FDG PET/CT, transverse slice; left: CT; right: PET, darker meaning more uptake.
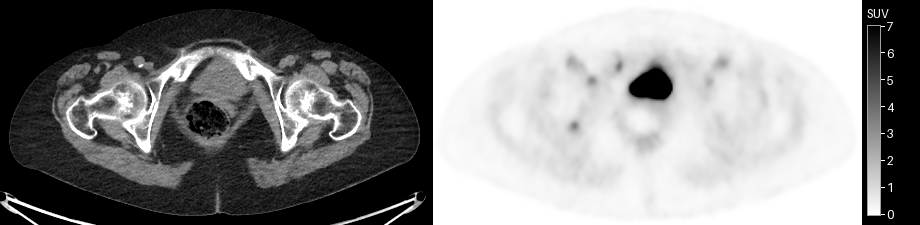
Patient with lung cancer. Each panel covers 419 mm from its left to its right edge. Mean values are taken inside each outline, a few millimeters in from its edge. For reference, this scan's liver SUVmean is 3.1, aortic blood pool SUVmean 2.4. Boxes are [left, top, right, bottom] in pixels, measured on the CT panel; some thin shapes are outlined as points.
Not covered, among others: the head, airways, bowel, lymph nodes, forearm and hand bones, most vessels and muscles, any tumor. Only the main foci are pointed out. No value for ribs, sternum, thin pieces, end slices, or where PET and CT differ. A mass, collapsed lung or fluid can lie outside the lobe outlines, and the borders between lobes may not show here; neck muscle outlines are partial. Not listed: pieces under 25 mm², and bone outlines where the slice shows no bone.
Pelvic level.
Anatomy and uptake:
- Bladder: [190, 57, 247, 99]; peak above the display maximum of SUV 7
- Left femoral artery: [286, 55, 295, 64]
- Right femoral artery: [134, 56, 143, 66]
- Left femoral vein: [278, 59, 288, 67]
- Right femoral vein: [144, 62, 152, 69]
- Left gluteus maximus: [251, 143, 354, 187]; mean SUV 0.8
- Right gluteus maximus: [72, 139, 183, 186]; mean SUV 0.8
- Left iliopsoas muscle: [302, 64, 328, 85]; mean SUV 1.0
- Right iliopsoas muscle: [105, 65, 129, 81]; mean SUV 1.0
- Left acetabulum, superior pubic ramus and ischium: outline 221,49 245,54 284,79 279,101 307,120 290,148 281,148 280,120 266,81 261,76 247,79 219,52; mean SUV 1.1
- Right acetabulum, superior pubic ramus and ischium: outline 203,49 210,51 185,79 171,81 164,87 151,121 150,147 144,151 123,122 150,106 152,97 146,82 167,70 182,56; mean SUV 1.7
- Left femur: [286, 79, 360, 139]; mean SUV 0.6
- Right femur: [67, 80, 145, 138]; mean SUV 0.6